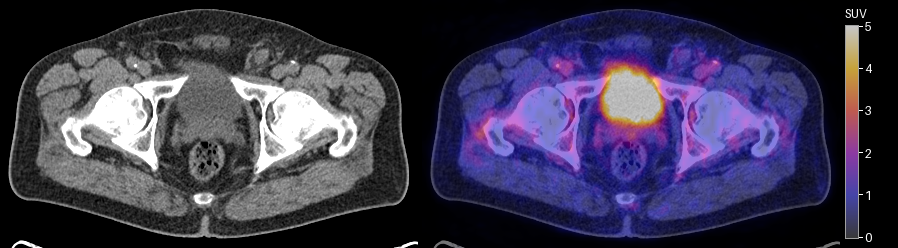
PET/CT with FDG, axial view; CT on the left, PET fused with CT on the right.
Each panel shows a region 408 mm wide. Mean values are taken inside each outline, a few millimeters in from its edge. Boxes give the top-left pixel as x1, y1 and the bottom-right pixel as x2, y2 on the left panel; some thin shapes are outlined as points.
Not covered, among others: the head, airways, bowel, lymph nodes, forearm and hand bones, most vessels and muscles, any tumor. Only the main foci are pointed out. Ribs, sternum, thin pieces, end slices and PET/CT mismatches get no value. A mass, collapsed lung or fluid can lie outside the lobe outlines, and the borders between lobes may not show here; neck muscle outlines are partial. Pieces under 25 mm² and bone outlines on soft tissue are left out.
Pelvis.
[{"structure": "urinary bladder", "location": "x1=177 y1=62 x2=240 y2=120", "uptake": "peak over SUV 5, where the scale ends"}, {"structure": "left femoral artery", "location": "x1=287 y1=60 x2=298 y2=73"}, {"structure": "right femoral artery", "location": "x1=127 y1=57 x2=138 y2=67"}, {"structure": "left femoral vein", "location": "x1=272 y1=65 x2=286 y2=77"}, {"structure": "right femoral vein", "location": "x1=136 y1=60 x2=151 y2=74"}, {"structure": "left gluteus maximus", "location": "x1=227 y1=154 x2=369 y2=219", "uptake": "SUVmean about 0.8"}, {"structure": "right gluteus maximus", "location": "x1=44 y1=149 x2=180 y2=214", "uptake": "SUVmean about 0.9"}, {"structure": "right gluteus medius", "location": "x1=42 y1=106 x2=61 y2=137", "uptake": "SUVmean about 1.3"}, {"structure": "left iliopsoas", "location": "x1=293 y1=66 x2=328 y2=101", "uptake": "SUVmean about 0.9"}, {"structure": "right iliopsoas", "location": "x1=95 y1=58 x2=127 y2=79", "uptake": "SUVmean about 1.0"}, {"structure": "left hip bone around the acetabulum", "location": "outline 228,77 283,89 277,101 273,99 267,103 264,117 268,126 272,125 285,137 294,138 301,147 256,173 255,166 261,153 261,112 254,102 233,88", "uptake": "SUVmean about 1.6"}, {"structure": "right hip bone around the acetabulum", "location": "outline 182,75 187,75 187,79 180,90 165,97 155,111 154,153 157,161 153,168 143,157 116,144 113,138 137,129 144,121 145,112 147,115 152,110 147,98 133,91 136,83 166,82", "uptake": "SUVmean about 1.5"}, {"structure": "coccyx or lowest sacrum", "location": "x1=195 y1=194 x2=212 y2=204"}, {"structure": "left femur", "location": "x1=271 y1=91 x2=357 y2=156", "uptake": "SUVmean about 1.0"}, {"structure": "right femur", "location": "x1=61 y1=86 x2=146 y2=155", "uptake": "SUVmean about 1.0"}]